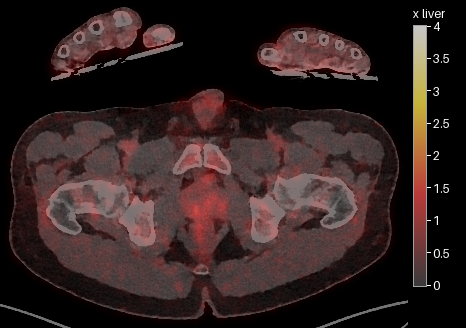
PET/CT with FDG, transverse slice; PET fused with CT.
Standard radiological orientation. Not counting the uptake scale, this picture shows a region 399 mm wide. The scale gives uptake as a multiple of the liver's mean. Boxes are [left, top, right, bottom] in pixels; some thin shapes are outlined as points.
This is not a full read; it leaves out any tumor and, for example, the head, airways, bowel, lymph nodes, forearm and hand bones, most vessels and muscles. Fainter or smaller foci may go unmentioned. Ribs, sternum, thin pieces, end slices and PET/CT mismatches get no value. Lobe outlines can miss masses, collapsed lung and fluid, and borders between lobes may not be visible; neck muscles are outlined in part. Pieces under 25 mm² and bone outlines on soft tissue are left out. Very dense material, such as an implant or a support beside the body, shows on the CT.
The slice passes through the pelvis.
On this slice:
- Right femoral artery: [121, 141, 126, 147]
- Left gluteus maximus: [216, 228, 357, 294]; mean uptake 0.3 times the liver's
- Right gluteus maximus: [47, 232, 186, 297]; mean uptake 0.3 times the liver's
- Left iliopsoas: [284, 143, 322, 168]; mean uptake 0.2 times the liver's
- Right iliopsoas: [87, 146, 118, 171]; mean uptake 0.2 times the liver's
- Left ischium: [250, 196, 285, 242]; mean uptake 0.4 times the liver's
- Left pubic bone: [203, 142, 230, 173]; mean uptake 0.7 times the liver's
- Right ischium: [119, 200, 155, 247]; mean uptake 0.4 times the liver's
- Right pubic bone: [171, 144, 201, 173]; mean uptake 0.7 times the liver's
- Coccyx or lowest sacrum: [197, 265, 206, 273]
- Left femur: [274, 173, 358, 227]; mean uptake 0.2 times the liver's
- Right femur: [47, 179, 129, 233]; mean uptake 0.2 times the liver's